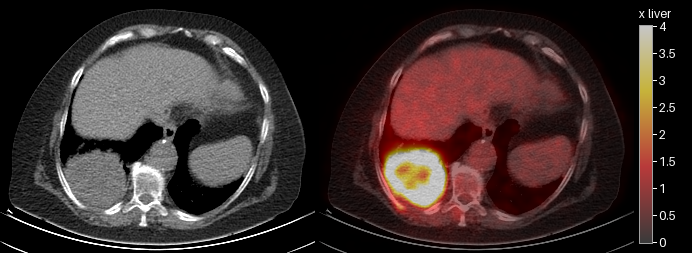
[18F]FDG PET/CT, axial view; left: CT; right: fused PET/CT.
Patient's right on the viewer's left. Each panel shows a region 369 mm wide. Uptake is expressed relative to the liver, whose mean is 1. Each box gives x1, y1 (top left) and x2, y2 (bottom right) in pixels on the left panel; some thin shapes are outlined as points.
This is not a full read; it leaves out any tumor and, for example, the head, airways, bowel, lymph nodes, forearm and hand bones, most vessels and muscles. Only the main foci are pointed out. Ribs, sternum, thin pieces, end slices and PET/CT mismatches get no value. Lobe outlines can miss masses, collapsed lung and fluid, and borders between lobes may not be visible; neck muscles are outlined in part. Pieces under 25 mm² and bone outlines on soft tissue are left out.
Level of the lung bases and upper abdomen.
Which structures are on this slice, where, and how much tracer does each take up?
[{"structure": "liver", "location": "x1=71 y1=45 x2=212 y2=138", "uptake": "here 1.0 times the whole liver's mean"}, {"structure": "left lower lobe", "location": "outline 189,120 198,123 197,133 191,135 188,141 185,157 186,170 192,182 190,185 196,185 197,188 223,189 225,185 240,179 237,188 224,201 201,213 189,212 179,207 168,190 179,161 174,140 176,132", "uptake": "mean uptake 0.4 times the liver's"}, {"structure": "right lower lobe", "location": "outline 147,123 161,129 161,135 151,141 137,160 130,164 129,169 125,153 110,143 110,140 125,143 and outline 69,114 70,130 73,130 81,138 86,139 78,138 71,141 62,153 62,161 61,143 65,134 66,123 69,120 67,119", "uptake": "mean uptake 0.7 times the liver's"}, {"structure": "spleen", "location": "x1=190 y1=135 x2=251 y2=184", "uptake": "mean uptake 0.7 times the liver's"}, {"structure": "right ventricle", "location": "x1=220 y1=83 x2=230 y2=93"}, {"structure": "aorta", "location": "x1=150 y1=139 x2=178 y2=170", "uptake": "mean uptake 0.8 times the liver's"}, {"structure": "inferior vena cava", "location": "x1=147 y1=107 x2=169 y2=125", "uptake": "mean uptake 0.8 times the liver's"}, {"structure": "left deep back muscles", "location": "x1=148 y1=211 x2=184 y2=228", "uptake": "mean uptake 0.5 times the liver's"}, {"structure": "right deep back muscles", "location": "x1=109 y1=210 x2=139 y2=224", "uptake": "mean uptake 0.7 times the liver's"}, {"structure": "vertebrae (parts of two levels)", "location": "x1=122 y1=170 x2=166 y2=214 and x1=140 y1=215 x2=145 y2=225", "uptake": "mean uptake 0.9 times the liver's"}, {"structure": "right ribs", "location": "x1=71 y1=68 x2=82 y2=87 and x1=61 y1=113 x2=66 y2=135 and x1=58 y1=167 x2=87 y2=209 and x1=104 y1=204 x2=121 y2=213"}, {"structure": "left ribs", "location": "x1=235 y1=56 x2=244 y2=64 and x1=260 y1=85 x2=267 y2=102 and x1=261 y1=119 x2=267 y2=140 and x1=233 y1=166 x2=254 y2=199 and x1=174 y1=211 x2=198 y2=220"}]
Increased uptake in the chest, right of the midline, next to the right lower lobe and a right rib covers x1=63 y1=146 x2=128 y2=207 (peak above 4 times the liver's mean, the top of the scale).